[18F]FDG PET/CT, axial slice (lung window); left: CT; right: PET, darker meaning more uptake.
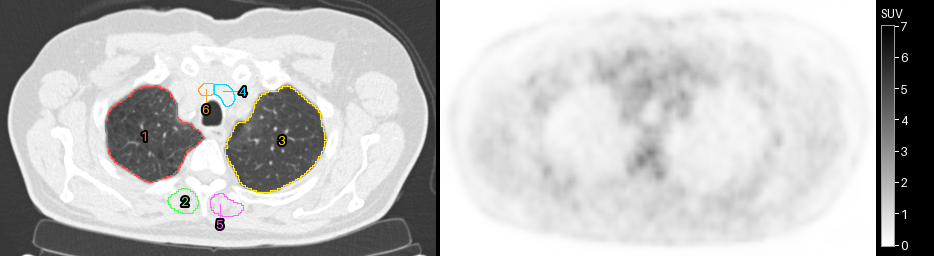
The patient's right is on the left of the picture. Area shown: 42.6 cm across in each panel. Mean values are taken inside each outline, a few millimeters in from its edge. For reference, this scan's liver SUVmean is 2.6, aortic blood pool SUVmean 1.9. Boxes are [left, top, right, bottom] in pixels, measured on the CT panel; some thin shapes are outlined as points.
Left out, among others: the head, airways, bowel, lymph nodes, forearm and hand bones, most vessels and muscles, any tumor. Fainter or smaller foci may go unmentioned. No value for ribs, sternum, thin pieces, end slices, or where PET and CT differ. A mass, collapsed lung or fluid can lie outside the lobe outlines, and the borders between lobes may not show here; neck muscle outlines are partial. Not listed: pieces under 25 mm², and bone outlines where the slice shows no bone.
The slice passes through the chest.
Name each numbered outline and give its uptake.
1: right upper lobe, SUVmean 0.5, well below the liver
2: right deep back muscles, SUVmean 1.0
3: left upper lobe, SUVmean 0.4, well below the liver
4: left thyroid lobe, SUVmean 1.6, below the liver
5: left deep back muscles, SUVmean 1.1
6: right thyroid lobe
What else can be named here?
Left clavicle: [232, 63, 250, 82]; SUVmean 1.9
Right clavicle: [180, 56, 198, 74]; SUVmean 1.7
Left scapula: outline 371,134 377,134 379,138 367,148 366,166 354,183 361,206 349,209 352,195 348,192 327,208 295,216 297,209 319,209 340,193 362,166 361,138
Right scapula: outline 56,127 71,133 74,163 123,200 78,174 67,182 72,198 68,201 61,198 66,175 65,148 51,134; SUVmean 1.1
Sternum: [192, 46, 246, 66]
Vertebrae (parts of two levels): [191, 140, 224, 173] and [188, 177, 197, 181] and outline 187,179 193,183 198,182 199,186 209,186 210,188 211,185 224,182 223,187 207,197 204,203 206,205 204,213 198,193 188,184 and [211, 180, 223, 184] and [230, 193, 238, 201]; SUVmean 2.5
Right ribs: [134, 66, 167, 85] and [94, 103, 106, 125] and [101, 157, 118, 178] and [150, 180, 175, 192]
Left ribs: [261, 62, 287, 88] and [318, 99, 332, 116] and [325, 132, 337, 158] and outline 315,180 306,192 281,204 247,201 234,188 259,194 283,194